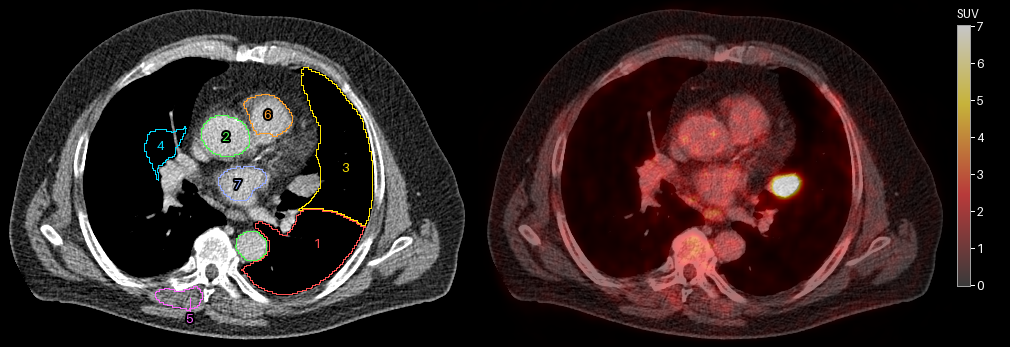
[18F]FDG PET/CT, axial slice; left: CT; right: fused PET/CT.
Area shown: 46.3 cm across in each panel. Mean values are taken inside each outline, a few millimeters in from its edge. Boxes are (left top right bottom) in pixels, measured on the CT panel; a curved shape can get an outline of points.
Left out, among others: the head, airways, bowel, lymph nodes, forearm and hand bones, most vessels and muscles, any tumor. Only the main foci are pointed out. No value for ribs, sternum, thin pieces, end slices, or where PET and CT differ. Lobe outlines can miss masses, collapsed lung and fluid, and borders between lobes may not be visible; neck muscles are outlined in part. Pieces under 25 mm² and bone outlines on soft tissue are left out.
Chest.
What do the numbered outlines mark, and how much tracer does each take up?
1: lower lobe of the left lung, mean SUV 0.6
2: aorta, mean SUV 1.9
3: upper lobe of the left lung, mean SUV 0.6
4: middle lobe of the right lung
5: right paraspinal muscles, mean SUV 1.2
6: top of the right ventricular outflow tract or start of the pulmonary artery, mean SUV 1.8
7: left atrium, mean SUV 2.1
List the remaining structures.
Lower lobe of the right lung: (87 189 225 276); mean SUV 0.6
Upper lobe of the right lung: (84 58 226 210); mean SUV 0.5
Heart muscle: (283 134 314 163)
Pulmonary artery: (169 168 191 183) and (258 134 272 140) and (286 218 292 227)
Left paraspinal muscles: (212 291 259 317); mean SUV 1.1
Left scapula: (370 237 411 264)
Right scapula: (41 226 61 243)
Sternum: (236 46 266 61)
Vertebrae (parts of two levels): (173 229 237 294) and (204 289 214 300); mean SUV 2.2
Right ribs: (123 63 151 82) and (75 137 86 176) and outline 81,215 85,215 97,244 112,265 124,277 138,281 142,287 119,284 101,267 87,244 and (182 257 195 271) and (167 277 177 283)
Left ribs: outline 352,94 362,104 379,146 383,171 380,203 375,196 372,144 367,124 353,102 and outline 367,240 369,244 366,253 352,273 334,290 315,299 316,295 326,290 329,281 and outline 235,259 237,259 237,272 267,300 263,302 253,298 244,292 228,274 228,269
A focus of increased uptake lies in the left lung field, in or next to the upper lobe of the left lung, at (293 174 323 198); peak above the display maximum of SUV 7.